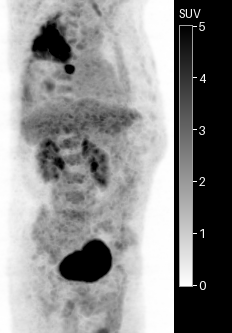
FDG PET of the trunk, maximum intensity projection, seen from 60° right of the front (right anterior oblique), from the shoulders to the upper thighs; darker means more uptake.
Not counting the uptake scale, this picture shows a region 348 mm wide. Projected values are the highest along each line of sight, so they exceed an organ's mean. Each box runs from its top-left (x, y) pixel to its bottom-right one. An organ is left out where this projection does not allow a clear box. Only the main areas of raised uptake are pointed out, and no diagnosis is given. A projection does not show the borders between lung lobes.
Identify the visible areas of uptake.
From top to bottom:
- Liver: (21, 96) to (144, 158); projected value about SUV 2.8
- Right kidney: (35, 135) to (72, 192); peak above SUV 5, the top of the scale
- Left kidney: (79, 136) to (117, 195); peak above SUV 5, the top of the scale
- Urinary bladder: (57, 239) to (116, 285); peak above SUV 5, the top of the scale
An area of increased uptake lies in the chest, right of the midline, covering (30, 11) to (76, 74); peak above SUV 5, the top of the scale. A focus of increased uptake lies in the chest, right of the midline, at (44, 82) to (54, 90); peak SUV 3.6 in this picture. A focus of increased uptake lies in the lower neck, right of the midline, at (92, 2) to (101, 15); peak SUV 3.3 in this picture. A focus of increased uptake lies in the chest, right of the midline, at (75, 43) to (84, 50); peak SUV 3.1 in this picture. A focus of increased uptake lies in the chest, right of the midline, at (23, 86) to (29, 98); peak SUV 3.1 in this picture.